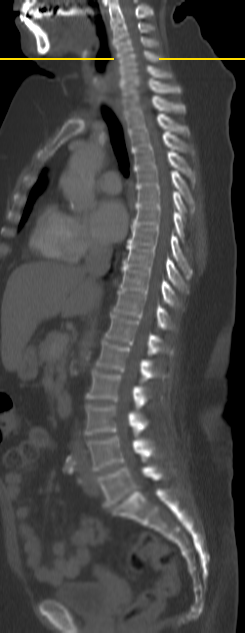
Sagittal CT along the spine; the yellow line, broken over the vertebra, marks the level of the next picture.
The line runs through the body of C5.
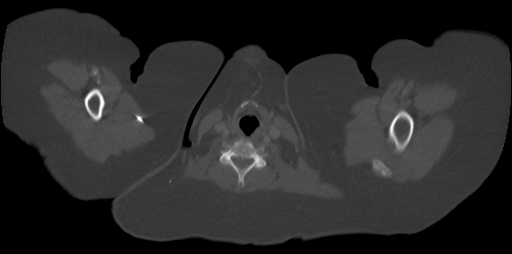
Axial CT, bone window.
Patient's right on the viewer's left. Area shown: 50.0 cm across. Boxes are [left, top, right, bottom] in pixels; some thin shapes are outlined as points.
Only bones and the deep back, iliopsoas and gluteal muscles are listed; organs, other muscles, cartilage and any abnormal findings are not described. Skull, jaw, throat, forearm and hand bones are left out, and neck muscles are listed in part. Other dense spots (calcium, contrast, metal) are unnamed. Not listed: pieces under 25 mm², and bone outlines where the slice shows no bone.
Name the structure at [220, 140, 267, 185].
C5 vertebra.
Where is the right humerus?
At [84, 88, 104, 121].
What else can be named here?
Left scapula: [372, 160, 390, 175]
Left deep back muscles (part): [246, 169, 268, 187]
Right deep back muscles (part): [214, 166, 233, 184]
Left humerus: [388, 110, 413, 152]